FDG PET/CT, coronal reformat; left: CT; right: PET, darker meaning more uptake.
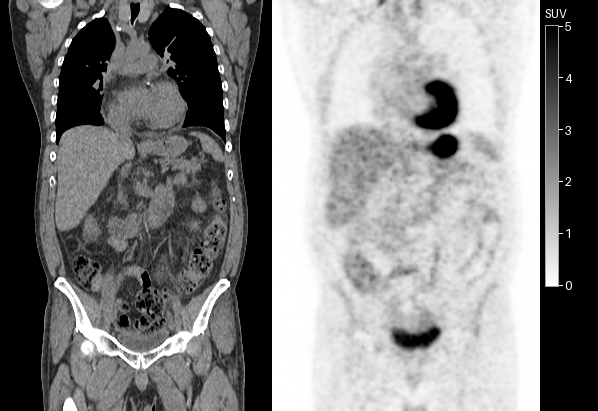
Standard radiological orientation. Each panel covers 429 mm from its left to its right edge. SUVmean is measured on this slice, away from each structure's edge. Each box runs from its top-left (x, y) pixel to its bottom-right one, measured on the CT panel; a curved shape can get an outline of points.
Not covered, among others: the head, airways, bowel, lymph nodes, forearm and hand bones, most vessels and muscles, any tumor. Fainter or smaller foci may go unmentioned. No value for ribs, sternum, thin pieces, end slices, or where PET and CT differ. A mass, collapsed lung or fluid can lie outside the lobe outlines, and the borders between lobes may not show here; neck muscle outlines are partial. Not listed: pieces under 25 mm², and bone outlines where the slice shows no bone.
The plane lies in the middle of the trunk.
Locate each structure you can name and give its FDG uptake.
Urinary bladder, (117, 327) to (167, 352), peak over SUV 5, where the scale ends. Left kidney at (191, 197) to (206, 211) and (187, 220) to (199, 230). Right kidney: (83, 214) to (100, 235). The liver is at (55, 124) to (120, 230) and (123, 141) to (135, 159), SUVmean about 1.9. Left lower lobe (183, 86) to (224, 140): SUVmean about 0.4. Right lower lobe, (56, 107) to (103, 142), SUVmean about 0.4. The right middle lobe is at (57, 77) to (102, 112), SUVmean about 0.4. Left upper lobe (149, 8) to (220, 100): SUVmean about 0.5. Right upper lobe (59, 19) to (115, 85): SUVmean about 0.5. The pancreas is at (160, 158) to (200, 172), SUVmean about 1.9. The spleen is at (190, 131) to (222, 160), SUVmean about 1.7. Stomach, (146, 135) to (186, 157), over SUV 5, where the scale ends. Left thyroid lobe (137, 0) to (149, 22): SUVmean about 1.6. Right thyroid lobe, (119, 0) to (129, 22), SUVmean about 1.9. Myocardium, (148, 81) to (185, 127), over SUV 5, where the scale ends. Left atrium (117, 84) to (154, 117): SUVmean about 1.6. Right atrium (107, 105) to (128, 123): SUVmean about 1.1. Left ventricle, (149, 92) to (175, 119), over SUV 5, where the scale ends. Aorta (127, 43) to (148, 59): SUVmean about 1.1. Left iliac artery: (165, 310) to (171, 318). Right iliac artery at (115, 297) to (121, 305). Left external iliac vein: (167, 319) to (174, 329). The right iliac vein is at (111, 308) to (117, 322). Inferior vena cava (111, 122) to (131, 175) and (118, 184) to (128, 209): SUVmean about 1.2. Portal and splenic vein at (162, 165) to (167, 170). Pulmonary artery, (118, 54) to (157, 74), SUVmean about 1.4. Left gluteus medius (216, 297) to (232, 337): SUVmean about 0.6. Right gluteus medius (50, 304) to (61, 346): SUVmean about 0.6. The left gluteus minimus is at (210, 298) to (222, 342), SUVmean about 0.6. Right gluteus minimus (59, 293) to (72, 333): SUVmean about 0.6. Left iliopsoas (169, 283) to (213, 327) and (194, 349) to (211, 376): SUVmean about 0.7. Right iliopsoas, (73, 274) to (115, 329) and (73, 360) to (89, 382), SUVmean about 0.8. Left ilium, acetabulum and pubic bone outline (221, 278) (225, 278) (229, 284) (214, 298) (204, 329) (200, 333) (193, 333) (189, 336) (182, 352) (163, 354) (157, 357) (146, 369) (143, 369) (141, 365) (142, 353) (158, 347) (179, 330) (191, 331) (204, 302) (210, 296) (214, 285): SUVmean about 1.1. Right ilium, acetabulum and pubic bone, outline (59, 276) (62, 276) (70, 285) (92, 327) (105, 330) (120, 345) (129, 351) (138, 353) (138, 369) (134, 369) (117, 354) (112, 354) (111, 356) (101, 354) (96, 343) (85, 337) (78, 329) (70, 298) (54, 284), SUVmean about 1.1. Right femur: (81, 340) to (93, 354) and (63, 398) to (76, 410). Right humerus, (38, 0) to (62, 8), SUVmean about 0.7. Right ribs: (92, 9) to (103, 18) and (78, 23) to (84, 29) and (65, 39) to (70, 46) and (57, 56) to (63, 65) and (54, 79) to (58, 87) and (52, 96) to (56, 104) and (51, 111) to (55, 121) and (51, 131) to (55, 140) and (50, 150) to (54, 159) and (49, 176) to (54, 185). Left ribs at (170, 4) to (182, 8) and (193, 11) to (201, 18) and (206, 28) to (211, 35) and (214, 45) to (218, 53) and (218, 66) to (222, 72) and (222, 81) to (227, 91) and (223, 99) to (227, 108) and (225, 120) to (227, 128) and (226, 141) to (230, 151) and (228, 169) to (232, 177).